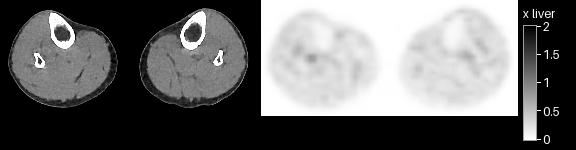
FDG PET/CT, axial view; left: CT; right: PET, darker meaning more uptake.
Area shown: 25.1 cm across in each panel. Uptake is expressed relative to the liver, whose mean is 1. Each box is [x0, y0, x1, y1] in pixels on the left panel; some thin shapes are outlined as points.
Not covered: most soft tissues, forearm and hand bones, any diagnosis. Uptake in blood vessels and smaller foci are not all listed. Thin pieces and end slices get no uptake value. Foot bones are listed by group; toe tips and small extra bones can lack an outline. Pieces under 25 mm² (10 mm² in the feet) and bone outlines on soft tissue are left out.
The slice passes through the lower legs.
The left fibula is at [214, 51, 223, 65]. Right fibula: [35, 52, 45, 67]. The left tibia is at [181, 11, 206, 50], mean uptake 0.1 times the liver's. Right tibia, [49, 13, 74, 48], mean uptake 0.1 times the liver's.